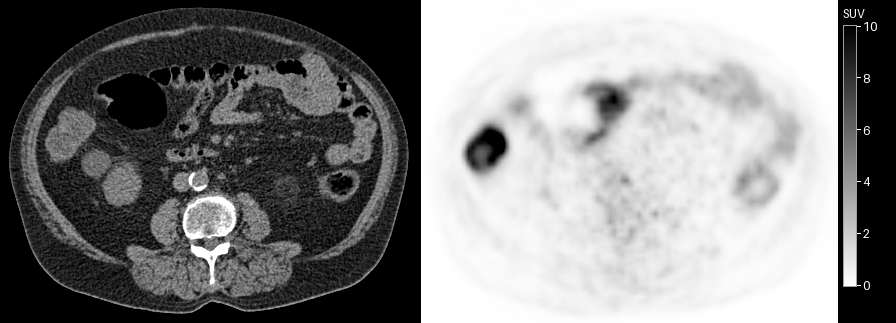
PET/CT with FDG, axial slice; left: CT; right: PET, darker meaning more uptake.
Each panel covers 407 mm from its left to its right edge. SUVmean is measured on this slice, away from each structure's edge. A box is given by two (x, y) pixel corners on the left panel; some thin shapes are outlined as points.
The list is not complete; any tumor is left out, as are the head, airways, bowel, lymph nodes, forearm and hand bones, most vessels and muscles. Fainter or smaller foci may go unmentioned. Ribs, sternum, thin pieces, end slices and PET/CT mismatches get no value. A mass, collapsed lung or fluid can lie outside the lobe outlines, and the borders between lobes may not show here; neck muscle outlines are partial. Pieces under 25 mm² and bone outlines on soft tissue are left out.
The slice passes through the abdomen.
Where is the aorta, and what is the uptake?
At (189, 169)-(208, 188); SUVmean 2.9.
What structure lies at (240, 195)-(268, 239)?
Left psoas, SUVmean 1.2.
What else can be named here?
Right kidney: (103, 163)-(141, 205)
Right deep back muscles: (137, 260)-(208, 297); SUVmean 1.0
Inferior vena cava: (172, 172)-(188, 191); SUVmean 1.8
Vertebra: (183, 197)-(236, 237) and outline (220, 244) (228, 244) (227, 251) (214, 258) (213, 282) (211, 283) (211, 267) (208, 260) (197, 256) (192, 251) (192, 246) (202, 247) (210, 252); SUVmean 2.0
Right psoas: (152, 200)-(177, 245); SUVmean 1.0
Left deep back muscles: (218, 252)-(285, 294); SUVmean 0.8
There is also increased uptake at (43, 123)-(87, 173) and (320, 177)-(325, 184) (highest among them: peak above SUV 10, the top of the scale), outside the named organs. Uptake is also increased at (163, 83)-(209, 144) (peak above SUV 10, the top of the scale).